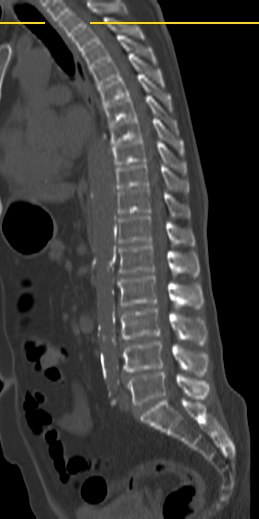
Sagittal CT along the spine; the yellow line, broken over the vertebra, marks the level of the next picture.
The line crosses the T2 vertebral body.
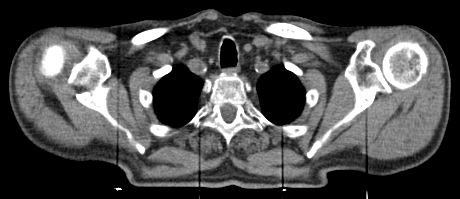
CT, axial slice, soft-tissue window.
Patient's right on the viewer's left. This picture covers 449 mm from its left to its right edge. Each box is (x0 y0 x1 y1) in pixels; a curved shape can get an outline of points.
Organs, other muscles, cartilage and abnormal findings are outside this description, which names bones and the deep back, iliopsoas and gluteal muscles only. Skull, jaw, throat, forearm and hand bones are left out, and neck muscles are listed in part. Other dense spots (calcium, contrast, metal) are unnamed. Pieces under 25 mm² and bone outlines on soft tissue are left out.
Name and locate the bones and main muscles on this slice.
Structures:
T2 vertebra: (211 77 245 102)
Part of T3: outline 214,106 218,106 222,121 228,125 236,119 241,106 245,115 255,120 261,130 242,127 226,141 218,128 197,125 211,115
Left 1st rib: (285 63 301 75)
Left 2nd rib: (306 91 318 105)
Left 3rd rib: (277 126 305 136) and (247 103 275 125)
Right 1st rib: (154 66 170 78)
Right 2nd rib: (140 91 151 107) and (205 81 210 90)
Right 3rd rib: (151 125 170 136) and (189 103 209 123)
Left clavicle: (267 23 311 39)
Right clavicle: (132 28 166 44)
Left humerus: (381 41 427 89)
Right humerus: (40 43 69 78)
Left scapula: outline 366,40 374,43 370,59 380,67 391,91 379,92 374,101 348,124 332,130 325,144 309,156 313,144 353,107 354,91 346,70 359,43
Right scapula: outline 90,46 105,57 110,69 110,75 101,84 111,87 107,96 109,113 128,130 134,141 144,147 143,153 131,147 123,129 115,127 77,99 76,94 83,90 81,85 68,84 73,65 87,55
Left deep back muscles: (232 129 267 158)
Right deep back muscles: (189 128 222 158)